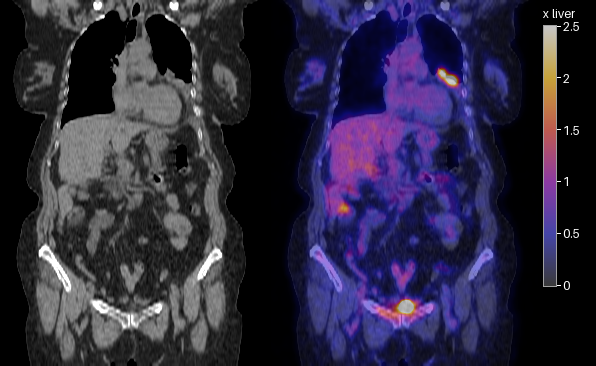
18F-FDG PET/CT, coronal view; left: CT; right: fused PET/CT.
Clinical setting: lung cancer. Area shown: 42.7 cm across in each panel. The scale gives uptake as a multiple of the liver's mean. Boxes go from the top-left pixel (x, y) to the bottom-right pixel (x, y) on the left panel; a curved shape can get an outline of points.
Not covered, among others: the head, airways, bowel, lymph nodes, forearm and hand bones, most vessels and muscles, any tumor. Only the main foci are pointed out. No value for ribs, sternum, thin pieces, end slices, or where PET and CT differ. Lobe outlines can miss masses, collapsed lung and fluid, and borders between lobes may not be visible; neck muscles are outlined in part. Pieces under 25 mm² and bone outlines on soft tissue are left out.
The plane lies in the middle of the trunk.
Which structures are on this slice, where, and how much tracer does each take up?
Structures:
Gallbladder: (68, 188) to (75, 193) and (81, 185) to (87, 187)
Liver: (58, 116) to (151, 221); here 1.0 times the whole liver's mean
Lower lobe of the right lung: (62, 100) to (113, 124); about 0.3 x liver
Middle lobe of the right lung: (68, 69) to (114, 102); about 0.2 x liver
Upper lobe of the left lung: (146, 16) to (191, 80); about 0.2 x liver
Upper lobe of the right lung: (70, 13) to (124, 71); about 0.2 x liver
Pancreas: (106, 169) to (130, 199) and (146, 153) to (164, 171); about 0.7 x liver
Stomach with its contents: (145, 128) to (168, 155); about 0.7 x liver
Heart muscle: outline (153, 84) (168, 84) (168, 87) (173, 88) (179, 97) (181, 112) (175, 124) (157, 124) (156, 121) (149, 121) (148, 118) (142, 115) (139, 105) (140, 100) (149, 115) (155, 116) (156, 119) (164, 119) (167, 122) (168, 119) (173, 119) (176, 115) (177, 106) (172, 94) (168, 93) (167, 90) (151, 90)
Right atrium: (111, 81) to (138, 115); about 0.8 x liver
Left ventricle: (139, 88) to (176, 121); about 0.7 x liver
Aorta: (130, 41) to (151, 58) and (133, 81) to (145, 90); about 0.7 x liver
Left external iliac or femoral artery: (172, 285) to (179, 296)
Right external iliac or femoral artery: (87, 282) to (91, 287)
Left external iliac or femoral vein: (169, 291) to (178, 321)
Right external iliac or femoral vein: (87, 285) to (94, 299)
IVC: (115, 109) to (124, 118)
Portal or splenic vein: (115, 156) to (132, 168) and (105, 144) to (110, 149) and (143, 156) to (148, 162)
Pulmonary artery: (131, 59) to (155, 77); about 0.7 x liver
Left gluteus minimus: (207, 266) to (215, 274)
Right gluteus minimus: (45, 263) to (58, 287)
Left iliopsoas muscle: (181, 257) to (204, 318); about 0.3 x liver
Right iliopsoas muscle: (62, 266) to (86, 321); about 0.4 x liver
Left pubis: outline (156, 303) (161, 303) (159, 312) (151, 312) (146, 318) (142, 318) (135, 327) (134, 324) (131, 324) (131, 313) (144, 313) (149, 307) (155, 307)
Left iliac bone: outline (215, 247) (218, 247) (220, 250) (220, 259) (211, 262) (203, 277) (198, 277) (202, 266) (205, 265) (206, 260); about 0.6 x liver
Right iliac bone: outline (44, 244) (49, 247) (54, 259) (68, 278) (70, 290) (65, 290) (54, 266) (47, 259) (42, 259) (39, 256) (39, 250); about 0.7 x liver
Right pubis: outline (92, 300) (102, 300) (107, 307) (113, 307) (114, 310) (119, 310) (120, 313) (127, 313) (129, 316) (128, 327) (122, 327) (121, 322) (109, 315) (108, 312) (100, 312) (99, 309) (95, 309); about 1.2 x liver
Left clavicle: (170, 3) to (177, 8)
Right clavicle: (94, 3) to (100, 8)
Right ribs: (98, 13) to (104, 21) and (81, 28) to (86, 33) and (71, 44) to (74, 49) and (67, 59) to (69, 68) and (65, 75) to (68, 80) and (62, 103) to (65, 108) and (57, 122) to (60, 127) and (55, 141) to (57, 146)
Left ribs: (166, 16) to (173, 21) and (181, 28) to (185, 33) and (192, 63) to (196, 68) and (192, 75) to (195, 83) and (191, 88) to (195, 96) and (194, 106) to (199, 115) and (198, 128) to (201, 140)
A focus of increased uptake lies in the chest, left of the midline, next to the upper lobe of the left lung, at (167, 69) to (187, 87); peak above the display maximum of 2.5 x liver.
There is also increased uptake at (126, 300) to (142, 312) (peak above the display maximum of 2.5 x liver).